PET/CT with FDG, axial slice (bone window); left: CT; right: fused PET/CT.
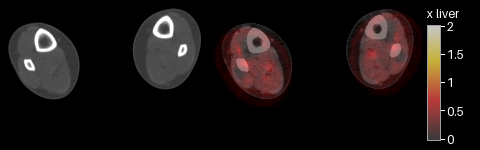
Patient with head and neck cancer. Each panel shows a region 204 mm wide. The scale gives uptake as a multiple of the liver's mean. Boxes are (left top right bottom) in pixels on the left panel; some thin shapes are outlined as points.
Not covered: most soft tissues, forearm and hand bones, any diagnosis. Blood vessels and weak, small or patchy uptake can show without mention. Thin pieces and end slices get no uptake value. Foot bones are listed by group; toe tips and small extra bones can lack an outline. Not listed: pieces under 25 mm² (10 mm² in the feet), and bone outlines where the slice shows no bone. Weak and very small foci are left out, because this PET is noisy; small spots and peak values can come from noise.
The slice passes through the lower legs.
Outlined structures:
- Left fibula: (177 43 187 57)
- Right fibula: (23 58 34 71)
- Left tibia: (152 15 174 40); about 0.2 x liver
- Right tibia: (33 28 56 53); about 0.1 x liver